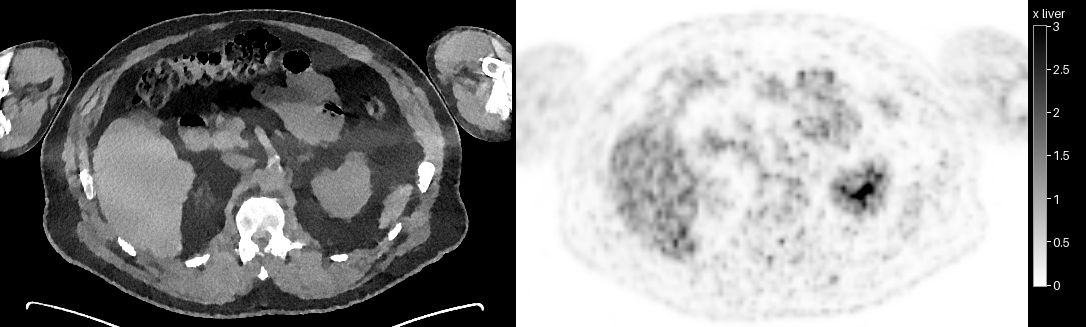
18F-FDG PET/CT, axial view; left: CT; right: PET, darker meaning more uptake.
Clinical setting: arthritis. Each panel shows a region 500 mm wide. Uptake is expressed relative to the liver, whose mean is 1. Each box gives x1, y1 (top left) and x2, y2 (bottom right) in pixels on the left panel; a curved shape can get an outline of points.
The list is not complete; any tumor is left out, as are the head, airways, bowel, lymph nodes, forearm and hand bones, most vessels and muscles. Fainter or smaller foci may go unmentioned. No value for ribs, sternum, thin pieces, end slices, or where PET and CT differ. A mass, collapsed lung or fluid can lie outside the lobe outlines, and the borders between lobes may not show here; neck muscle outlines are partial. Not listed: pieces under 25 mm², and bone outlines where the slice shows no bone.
Abdominal level.
Gallbladder at x1=132 y1=113 x2=157 y2=127. The left kidney is at x1=312 y1=152 x2=372 y2=216, about 1.7 x liver. Right kidney at x1=193 y1=189 x2=203 y2=199. Liver, x1=93 y1=119 x2=191 y2=256, mean uptake on this slice 1.1 times the whole liver's mean. Pancreas, x1=212 y1=117 x2=246 y2=148, about 0.6 x liver. Spleen, x1=384 y1=188 x2=409 y2=225, about 0.6 x liver. Aorta x1=259 y1=165 x2=284 y2=190: about 0.7 x liver. IVC x1=224 y1=154 x2=249 y2=168: about 0.7 x liver. Left paraspinal muscles, x1=272 y1=250 x2=356 y2=294, about 0.3 x liver. The right paraspinal muscles are at x1=169 y1=255 x2=256 y2=300, about 0.2 x liver. Left psoas muscle at x1=291 y1=220 x2=296 y2=228. Right psoas muscle: x1=226 y1=218 x2=234 y2=234. The vertebrae (parts of two levels) are at x1=235 y1=198 x2=300 y2=262 and x1=272 y1=249 x2=276 y2=254 and x1=249 y1=250 x2=254 y2=259 and x1=258 y1=267 x2=267 y2=279, about 0.5 x liver. The right ribs are at x1=80 y1=170 x2=93 y2=199 and x1=118 y1=238 x2=134 y2=256 and x1=186 y1=255 x2=209 y2=266. Left ribs at x1=418 y1=163 x2=433 y2=191 and x1=389 y1=223 x2=400 y2=239 and x1=331 y1=255 x2=347 y2=260.
On PET there is increased uptake at x1=324 y1=186 x2=331 y2=193, x1=332 y1=181 x2=358 y2=207 and x1=359 y1=174 x2=365 y2=180, in or next to the left kidney (highest among them: peak above the display maximum of 3 x liver).